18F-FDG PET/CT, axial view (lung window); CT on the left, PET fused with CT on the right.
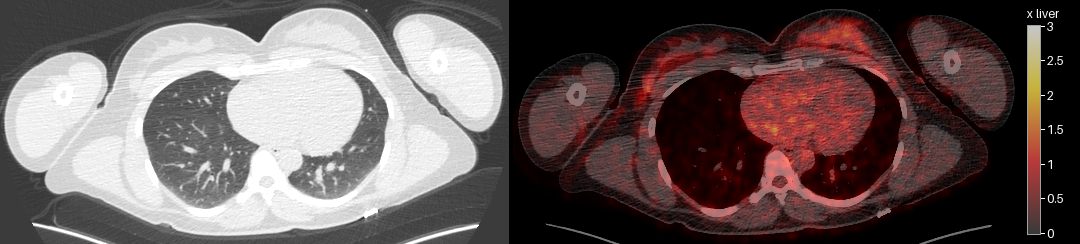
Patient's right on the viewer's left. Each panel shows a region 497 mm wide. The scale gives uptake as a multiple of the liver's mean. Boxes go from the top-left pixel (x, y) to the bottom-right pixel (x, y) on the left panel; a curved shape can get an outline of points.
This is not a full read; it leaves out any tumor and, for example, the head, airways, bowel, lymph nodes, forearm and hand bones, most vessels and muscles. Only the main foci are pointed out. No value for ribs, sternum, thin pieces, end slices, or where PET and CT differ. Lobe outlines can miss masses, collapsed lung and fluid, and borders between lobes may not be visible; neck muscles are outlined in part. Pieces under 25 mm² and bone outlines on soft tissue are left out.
The slice passes through the chest.
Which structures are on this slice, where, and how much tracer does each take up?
The left lower lobe is at (288, 129) to (384, 199), mean uptake 0.3 times the liver's. Right lower lobe, (143, 116) to (258, 208), mean uptake 0.3 times the liver's. Right middle lobe (144, 70) to (238, 127): mean uptake 0.2 times the liver's. Left upper lobe (344, 70) to (389, 132): mean uptake 0.2 times the liver's. The myocardium is at outline (335, 75) (344, 75) (359, 87) (362, 95) (359, 120) (353, 133) (334, 148) (308, 150) (303, 140) (327, 143) (345, 130) (354, 113) (354, 94) (345, 83) (334, 82) (285, 111) (284, 104) (306, 87), mean uptake 0.6 times the liver's. Left atrium, (269, 118) to (302, 142), mean uptake 0.9 times the liver's. Right atrium (228, 86) to (279, 137): mean uptake 0.8 times the liver's. The left ventricle is at (284, 83) to (354, 142), mean uptake 0.7 times the liver's. The right ventricle is at (261, 67) to (337, 110), mean uptake 0.6 times the liver's. Aorta, (279, 149) to (301, 170), mean uptake 0.8 times the liver's. The left deep back muscles are at (272, 194) to (307, 216), mean uptake 0.3 times the liver's. Right deep back muscles, (228, 195) to (265, 220), mean uptake 0.3 times the liver's. The left humerus is at (430, 50) to (447, 73), mean uptake 0.3 times the liver's. The right humerus is at (53, 83) to (73, 105), mean uptake 0.2 times the liver's. Sternum: (240, 59) to (286, 74). Vertebrae (parts of two levels), outline (264, 151) (276, 163) (277, 180) (290, 189) (294, 197) (280, 190) (255, 191) (240, 202) (240, 195) (255, 182) (255, 155) and (263, 194) to (271, 202), mean uptake 0.8 times the liver's. The right ribs are at (152, 77) to (177, 96) and (135, 117) to (142, 136) and (144, 160) to (156, 185) and (236, 176) to (252, 202) and (186, 208) to (222, 216). The left ribs are at (352, 67) to (373, 79) and (386, 98) to (393, 116) and (381, 141) to (390, 168) and outline (282, 175) (291, 188) (314, 200) (336, 200) (351, 192) (356, 191) (356, 193) (339, 205) (331, 207) (317, 205) (294, 198) (281, 182).